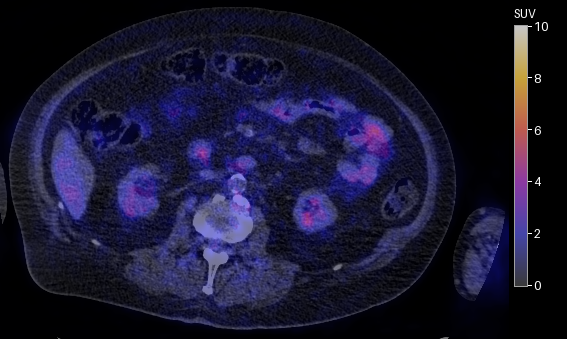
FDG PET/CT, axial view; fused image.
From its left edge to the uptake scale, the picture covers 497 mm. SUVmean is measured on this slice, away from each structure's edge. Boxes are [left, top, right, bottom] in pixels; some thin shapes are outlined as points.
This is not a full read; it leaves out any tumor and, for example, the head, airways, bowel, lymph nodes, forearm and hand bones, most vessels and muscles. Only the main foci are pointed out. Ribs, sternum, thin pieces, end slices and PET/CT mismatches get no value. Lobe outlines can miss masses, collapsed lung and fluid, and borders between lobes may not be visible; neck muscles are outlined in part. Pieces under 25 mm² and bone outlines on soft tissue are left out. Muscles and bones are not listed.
Abdomen.
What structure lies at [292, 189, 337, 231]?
Left kidney, SUVmean about 2.2.
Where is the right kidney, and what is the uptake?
At [117, 162, 159, 217]; SUVmean about 2.2.
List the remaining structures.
Aorta: [228, 173, 247, 192]; SUVmean about 1.8
Inferior vena cava: [200, 170, 217, 178]
Liver: [51, 130, 94, 218]; SUVmean about 2.0
On PET there is increased uptake at [306, 214, 308, 222], in or next to the left kidney (peak SUV 4.5 in this picture).